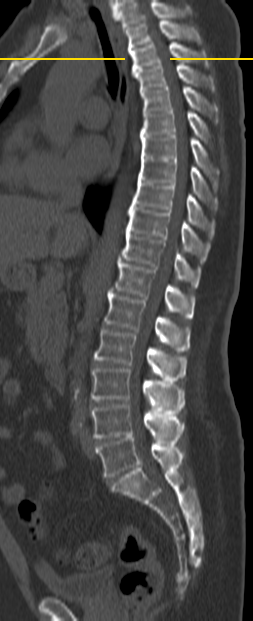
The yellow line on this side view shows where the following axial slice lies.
The line runs through the body of T3.
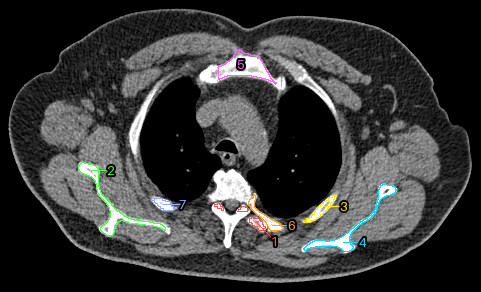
CT, axial slice, soft-tissue window.
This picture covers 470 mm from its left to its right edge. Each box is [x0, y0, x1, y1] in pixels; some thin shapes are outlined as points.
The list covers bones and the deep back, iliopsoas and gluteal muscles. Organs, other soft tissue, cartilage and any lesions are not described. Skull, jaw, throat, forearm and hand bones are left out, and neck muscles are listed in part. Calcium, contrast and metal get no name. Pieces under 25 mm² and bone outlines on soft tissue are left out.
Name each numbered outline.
1: T4 vertebra
2: right scapula
3: left 3rd rib
4: left scapula
5: sternum
6: left 4th rib
7: right 3rd rib
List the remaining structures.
T3 vertebra: [214, 170, 250, 200] and outline 212,206 228,215 248,211 234,224 228,246 224,245 226,227 223,220 212,210
Left 2nd rib: outline 303,70 327,95 333,104 336,116 319,94 298,80
Right 2nd rib: outline 151,94 153,94 150,95 150,100 146,104 145,113 143,114 142,123 140,124 139,136 137,137 137,149 136,154 134,154 131,146 131,138 129,137 131,135 129,134 131,133 132,124 137,119 138,114 141,111 141,107 146,102 147,97
Right 4th rib: [209, 193, 213, 201]
Left deep back muscles: [235, 223, 265, 248]
Right deep back muscles: [189, 215, 222, 245]